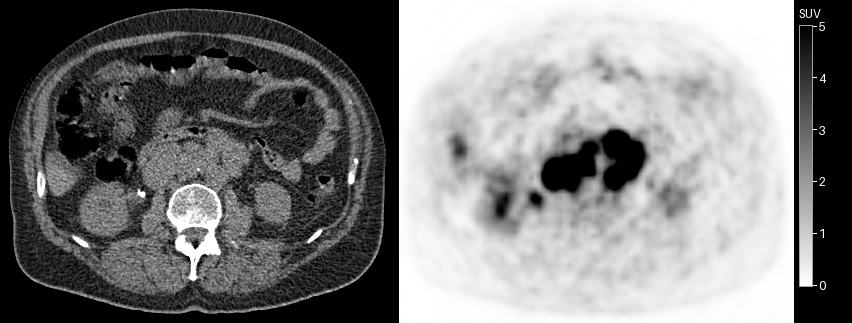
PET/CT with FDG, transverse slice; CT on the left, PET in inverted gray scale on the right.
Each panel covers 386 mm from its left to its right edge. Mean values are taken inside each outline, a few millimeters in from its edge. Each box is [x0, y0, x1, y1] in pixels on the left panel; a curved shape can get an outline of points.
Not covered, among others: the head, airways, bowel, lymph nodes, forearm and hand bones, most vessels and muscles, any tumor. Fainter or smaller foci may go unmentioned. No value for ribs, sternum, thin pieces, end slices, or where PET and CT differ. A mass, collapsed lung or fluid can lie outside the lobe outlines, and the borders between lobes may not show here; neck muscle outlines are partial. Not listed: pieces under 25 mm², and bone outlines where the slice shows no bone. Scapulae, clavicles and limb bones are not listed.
Abdomen.
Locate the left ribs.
At [348, 172, 354, 183] and [308, 229, 321, 242].
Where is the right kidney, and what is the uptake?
At [81, 182, 127, 234]; SUVmean 2.9.
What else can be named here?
Right deep back muscles: [108, 252, 187, 291]; SUVmean 0.7
Left psoas: [224, 192, 249, 235]; SUVmean 1.1
Left deep back muscles: [201, 250, 275, 291]; SUVmean 0.8
Right psoas: [142, 195, 164, 235]; SUVmean 1.3
Aorta: [195, 152, 215, 174]
Vertebrae (parts of two levels): [168, 184, 221, 254] and [176, 235, 184, 250] and outline 205,241 210,251 199,255 195,263 195,279 189,279 191,260 187,254 183,253 183,244 188,244 196,251 197,247; SUVmean 1.8
Liver: [47, 162, 75, 195]
Left kidney: [255, 182, 291, 221]; SUVmean 2.4
Right ribs: [38, 172, 44, 195] and [73, 235, 87, 246]
Inferior vena cava: [155, 153, 170, 172]
Increased uptake in or close to the right kidney lies at [97, 193, 109, 216]; peak above SUV 5, the top of the scale.
There is increased uptake at [142, 130, 246, 192] and [131, 193, 142, 205] (highest among them: peak above SUV 5, the top of the scale).